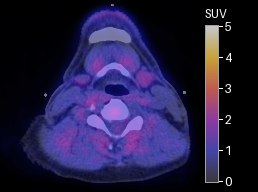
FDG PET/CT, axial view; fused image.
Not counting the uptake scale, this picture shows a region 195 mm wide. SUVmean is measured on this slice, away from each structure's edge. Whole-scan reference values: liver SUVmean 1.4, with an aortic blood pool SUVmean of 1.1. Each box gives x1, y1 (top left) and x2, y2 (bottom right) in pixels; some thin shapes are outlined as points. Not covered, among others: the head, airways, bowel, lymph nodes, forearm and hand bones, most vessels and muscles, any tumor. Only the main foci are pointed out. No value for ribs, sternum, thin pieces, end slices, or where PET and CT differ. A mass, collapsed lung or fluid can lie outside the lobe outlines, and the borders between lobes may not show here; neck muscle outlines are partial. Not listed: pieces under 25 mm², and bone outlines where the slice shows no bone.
Level of the middle cervical spine.
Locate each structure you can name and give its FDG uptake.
The left deep back muscles (part) are at x1=124 y1=139 x2=140 y2=155. The cervical vertebrae (parts of two levels) are at x1=102 y1=99 x2=128 y2=118 and x1=87 y1=115 x2=108 y2=132 and x1=122 y1=116 x2=141 y2=134.